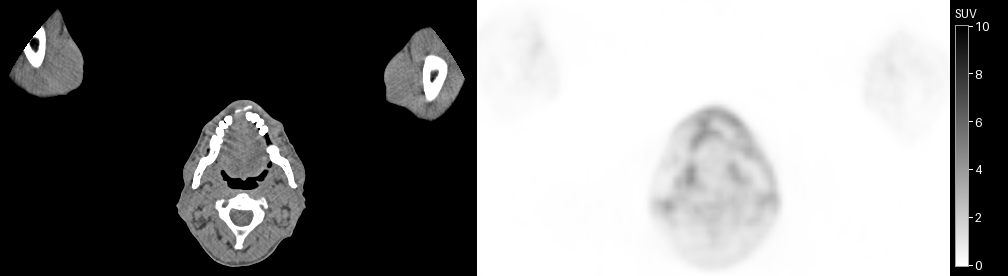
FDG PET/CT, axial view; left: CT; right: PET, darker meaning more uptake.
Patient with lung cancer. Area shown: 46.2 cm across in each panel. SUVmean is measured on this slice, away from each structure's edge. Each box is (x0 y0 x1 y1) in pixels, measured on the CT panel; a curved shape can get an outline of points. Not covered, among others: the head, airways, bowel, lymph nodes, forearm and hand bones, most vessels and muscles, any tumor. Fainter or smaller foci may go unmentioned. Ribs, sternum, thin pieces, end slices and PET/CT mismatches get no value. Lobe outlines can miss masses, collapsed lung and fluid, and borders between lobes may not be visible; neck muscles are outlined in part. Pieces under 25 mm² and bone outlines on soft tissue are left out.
Level of the upper cervical spine.
Anatomy and uptake:
- Left humerus: (423 55 446 100); SUVmean 0.5
- Right humerus: (25 31 44 67); SUVmean 0.3
- Cervical vertebra: outline 238,194 247,194 254,200 263,197 267,204 262,219 243,237 242,247 235,247 237,237 217,209 218,200 222,200 220,207 225,208; SUVmean 2.0
Focal uptake at the level of the upper neck, over 4 cm in front of the spine, near the midline, at (215 111 263 146): peak SUV 4.2 in this picture. There is a focus of increased uptake at the level of the upper neck, right of the midline, in front of the spine (peak SUV 4.2 in this picture), at (208 166 218 185). There is a focus of increased uptake at the level of the upper neck, far right of the midline (peak SUV 3.4 in this picture), at (189 203 193 208).